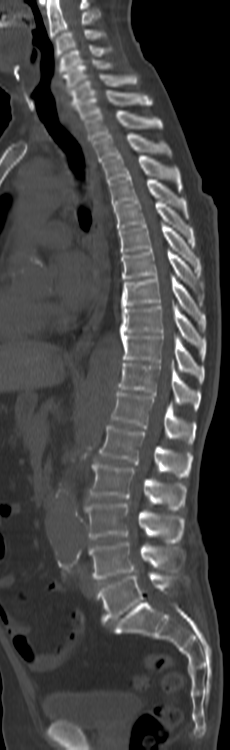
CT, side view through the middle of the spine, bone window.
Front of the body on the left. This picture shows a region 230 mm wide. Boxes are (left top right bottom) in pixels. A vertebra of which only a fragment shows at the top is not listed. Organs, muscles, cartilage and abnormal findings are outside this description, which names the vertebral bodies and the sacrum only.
Vertebral bodies, top to bottom:
- C2: (47 0 66 38) (only partly shown)
- C3: (56 33 72 50)
- C4: (59 51 79 68)
- C5: (64 67 83 85)
- C6: (73 83 91 101)
- C7: (77 100 96 116)
- T1: (86 119 105 137)
- T2: (95 137 116 158)
- T3: (103 159 126 179)
- T4: (109 179 135 203)
- T5: (115 204 142 227)
- T6: (120 228 150 251)
- T7: (123 252 156 278)
- T8: (123 279 159 305)
- T9: (123 309 162 332)
- T10: (123 336 162 362)
- T11: (122 363 159 392)
- T12: (114 393 153 425)
- L1: (101 426 142 460)
- L2: (93 465 133 496)
- L3: (89 504 128 536)
- L4: (93 543 132 578)
- L5: (100 576 141 617)
- Sacrum and coccyx: (115 600 211 737)